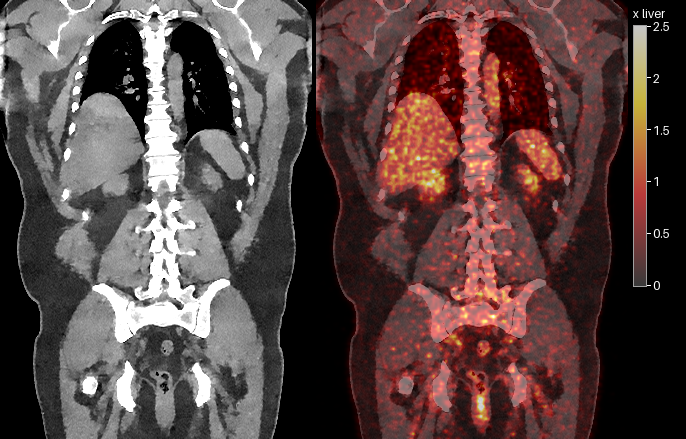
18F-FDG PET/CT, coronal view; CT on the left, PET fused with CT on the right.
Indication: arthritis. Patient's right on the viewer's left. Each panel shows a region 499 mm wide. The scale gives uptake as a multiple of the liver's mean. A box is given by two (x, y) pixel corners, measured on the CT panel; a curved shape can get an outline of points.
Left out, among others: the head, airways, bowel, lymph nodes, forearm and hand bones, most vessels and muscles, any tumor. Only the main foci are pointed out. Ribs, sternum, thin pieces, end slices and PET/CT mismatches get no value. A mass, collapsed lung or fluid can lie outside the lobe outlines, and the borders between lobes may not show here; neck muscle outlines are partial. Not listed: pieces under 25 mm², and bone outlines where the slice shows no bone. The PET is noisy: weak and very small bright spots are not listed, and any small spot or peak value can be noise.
The plane lies in the back part of the trunk.
| Structure | Location | Uptake |
|---|---|---|
| left kidney | (202, 164)-(221, 189) | mean uptake 1.4 times the liver's |
| right kidney | (102, 173)-(127, 194) | mean uptake 1.7 times the liver's |
| liver | (65, 93)-(141, 190) | mean uptake on this slice 1.1 times the whole liver's mean away from the focus |
| left lower lobe | (177, 50)-(235, 139) | mean uptake 0.5 times the liver's |
| right lower lobe | (80, 56)-(146, 138) | mean uptake 0.5 times the liver's |
| right middle lobe | (87, 69)-(106, 72) | - |
| left upper lobe | (171, 20)-(221, 63) | mean uptake 0.4 times the liver's |
| right upper lobe | (88, 19)-(141, 69) | mean uptake 0.5 times the liver's |
| spleen | (198, 129)-(244, 178) | mean uptake 1.1 times the liver's |
| aorta | (166, 53)-(183, 119) | mean uptake 1.1 times the liver's |
| left deep back muscles | (181, 253)-(201, 274) and (159, 0)-(178, 12) and (193, 228)-(201, 235) | mean uptake 0.4 times the liver's |
| right deep back muscles | (129, 0)-(150, 10) and (140, 255)-(145, 264) and (139, 246)-(143, 253) and (138, 271)-(142, 277) | mean uptake 0.5 times the liver's |
| left gluteus maximus | (227, 345)-(262, 438) | mean uptake 0.3 times the liver's |
| right gluteus maximus | (63, 380)-(95, 438) | mean uptake 0.3 times the liver's |
| left gluteus medius | (212, 288)-(255, 370) | mean uptake 0.3 times the liver's |
| right gluteus medius | (65, 291)-(109, 375) | mean uptake 0.3 times the liver's |
| left ilium | outline (218, 279) (228, 279) (229, 284) (221, 288) (210, 300) (209, 333) (206, 337) (201, 337) (193, 333) (201, 304) (200, 298) (207, 292) (213, 281) | mean uptake 0.6 times the liver's |
| left hip bone | (192, 361)-(209, 404) | mean uptake 0.6 times the liver's |
| right ilium | outline (101, 283) (108, 286) (119, 298) (126, 301) (125, 322) (131, 334) (121, 342) (117, 340) (115, 335) (115, 313) (112, 305) (104, 295) (91, 288) (91, 286) | mean uptake 0.7 times the liver's |
| right hip bone | (116, 360)-(134, 410) | mean uptake 0.5 times the liver's |
| sacrum | (127, 298)-(198, 333) | mean uptake 0.8 times the liver's |
| right femur | (82, 376)-(96, 393) | mean uptake 0.2 times the liver's |
| left scapula | outline (213, 0) (217, 0) (219, 4) (227, 8) (233, 6) (236, 1) (242, 0) (237, 6) (237, 13) (241, 14) (240, 17) (249, 26) (252, 40) (259, 45) (260, 53) (257, 59) (252, 52) (249, 31) (238, 15) (232, 10) (214, 3) | mean uptake 0.5 times the liver's |
| right scapula | outline (61, 0) (66, 0) (66, 3) (69, 7) (74, 9) (84, 8) (89, 3) (90, 0) (92, 0) (92, 2) (90, 3) (88, 7) (85, 7) (83, 9) (79, 9) (72, 14) (67, 22) (59, 30) (59, 40) (57, 41) (57, 52) (56, 55) (53, 55) (51, 53) (51, 51) (49, 50) (48, 47) (49, 43) (57, 37) (58, 35) (58, 26) (68, 17) (68, 10) (65, 7) (65, 4) | mean uptake 0.3 times the liver's |
| vertebrae (parts of 17 levels) | (146, 4)-(160, 12) and (130, 9)-(148, 20) and (158, 9)-(177, 22) and (144, 26)-(164, 44) and (145, 46)-(164, 60) and (145, 61)-(163, 75) and (149, 78)-(162, 89) and (149, 90)-(164, 102) and (146, 105)-(167, 117) and (145, 120)-(174, 135) and (145, 136)-(177, 153) and (146, 155)-(177, 173) and (149, 175)-(177, 190) and (168, 199)-(179, 212) and (146, 200)-(159, 213) and (156, 218)-(158, 227) and outline (152, 218) (155, 219) (154, 229) (156, 231) (161, 229) (160, 225) (170, 230) (172, 228) (172, 218) (182, 224) (191, 220) (193, 221) (193, 227) (175, 228) (172, 235) (171, 249) (168, 247) (166, 236) (163, 235) (160, 238) (160, 248) (156, 249) (154, 231) (151, 228) (140, 229) (135, 232) (135, 225) (145, 228) and (149, 240)-(154, 250) and (154, 240)-(179, 273) and (186, 249)-(195, 254) and outline (151, 263) (153, 263) (156, 276) (163, 270) (171, 276) (175, 263) (177, 263) (179, 274) (174, 278) (170, 287) (169, 281) (164, 275) (160, 278) (158, 285) (154, 282) (152, 274) (149, 273) and (135, 279)-(160, 299) and (168, 279)-(193, 303) and (164, 300)-(170, 303) | mean uptake 0.8 times the liver's |
| right ribs | outline (121, 11) (126, 11) (131, 15) (130, 17) (128, 15) (125, 15) (124, 17) (115, 17) (108, 19) (106, 22) (102, 23) (102, 20) (104, 20) (107, 16) (115, 13) (120, 13) and (140, 30)-(143, 38) and (86, 36)-(93, 45) and (79, 56)-(85, 64) and (75, 73)-(81, 79) and (72, 86)-(79, 94) and (72, 104)-(76, 110) and (69, 123)-(74, 134) and (63, 149)-(68, 159) and (62, 190)-(67, 200) and (82, 213)-(87, 220) | - |
| left ribs | (182, 11)-(196, 15) and (165, 29)-(170, 35) and (211, 29)-(218, 37) and (219, 49)-(226, 57) and (226, 66)-(232, 74) and (230, 83)-(236, 90) and (232, 99)-(238, 107) and (235, 118)-(240, 127) and (242, 143)-(248, 152) and (249, 175)-(253, 185) and (237, 200)-(241, 212) | - |
On PET there is increased uptake at (211, 180)-(214, 182), in or next to the left kidney (peak uptake 2.1 times the liver's mean). On PET there is increased uptake at (110, 180)-(117, 185), in or next to the right kidney (peak above 2.5 times the liver's mean, the top of the scale).
Focal uptake over the liver, at (115, 169)-(118, 172): peak above 2.5 times the liver's mean, the top of the scale. A focus of increased uptake lies in the region below the hip bones, near the midline, at (163, 415)-(165, 417); peak above 2.5 times the liver's mean, the top of the scale.
Further areas of uptake in the abdomen or pelvis: (161, 396)-(167, 410); peak above 2.5 times the liver's mean, the top of the scale.